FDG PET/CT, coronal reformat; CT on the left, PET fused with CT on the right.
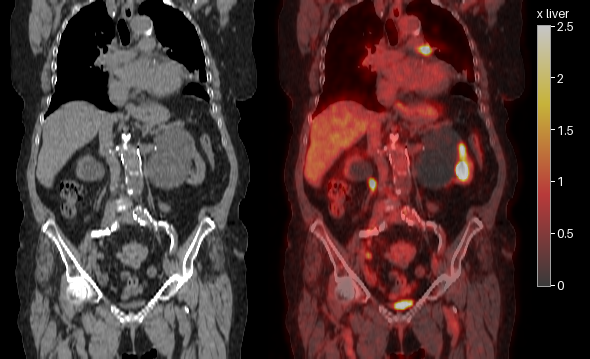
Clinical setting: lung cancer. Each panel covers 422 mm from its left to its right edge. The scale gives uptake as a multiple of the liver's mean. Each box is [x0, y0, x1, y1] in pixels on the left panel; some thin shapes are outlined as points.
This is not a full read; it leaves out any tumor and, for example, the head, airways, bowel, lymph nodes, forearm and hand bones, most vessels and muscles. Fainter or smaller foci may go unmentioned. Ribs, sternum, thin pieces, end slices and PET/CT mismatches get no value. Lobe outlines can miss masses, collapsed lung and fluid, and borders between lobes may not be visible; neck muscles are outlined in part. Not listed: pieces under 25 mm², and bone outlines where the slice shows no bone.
The plane lies in the middle of the trunk.
Urinary bladder [120, 300, 144, 308]: peak over 2.5 x liver, where the scale ends. Left kidney at [176, 144, 204, 183]. The right kidney is at [75, 156, 95, 180]. Liver, [36, 100, 105, 186] and [114, 116, 116, 121], here 1.1 times the whole liver's mean. Left lower lobe at [183, 84, 208, 99]. Right lower lobe [46, 66, 114, 115]: mean uptake 0.3 times the liver's. The right middle lobe is at [69, 59, 105, 77]. Left upper lobe [139, 0, 205, 83]: mean uptake 0.3 times the liver's. Right upper lobe, [58, 0, 114, 68], mean uptake 0.2 times the liver's. The pancreas is at [145, 125, 164, 133] and [169, 122, 184, 130]. The stomach is at [132, 103, 169, 124], mean uptake 0.8 times the liver's. Myocardium, [148, 62, 183, 96], mean uptake 0.6 times the liver's. Left atrium, [118, 59, 154, 90], mean uptake 0.7 times the liver's. Right atrium, [110, 81, 126, 93], mean uptake 0.8 times the liver's. Left ventricle [150, 72, 172, 90]: mean uptake 0.8 times the liver's. Aorta, [118, 140, 142, 196] and [132, 16, 151, 33], mean uptake 0.8 times the liver's. The left iliac artery is at outline 137,206 145,209 157,225 159,222 164,222 165,225 172,225 177,234 177,242 170,255 171,237 168,231 164,227 148,227 147,224 140,224 139,221 135,221 132,212, mean uptake 0.9 times the liver's. Right iliac artery: [91, 228, 108, 236]. Left external iliac vein: [163, 256, 169, 274]. Left iliac vein: [123, 209, 133, 221]. Right common iliac vein at [102, 206, 115, 230]. Right iliac vein at [91, 250, 96, 267]. The inferior vena cava is at [99, 112, 120, 183] and [108, 87, 128, 105], mean uptake 0.8 times the liver's. Portal and splenic vein at [142, 128, 148, 136]. The pulmonary artery is at [101, 50, 134, 65] and [139, 37, 154, 52], mean uptake 0.7 times the liver's. Left gluteus medius, [211, 240, 221, 271], mean uptake 0.3 times the liver's. The right gluteus medius is at [38, 247, 49, 283], mean uptake 0.4 times the liver's. The left gluteus minimus is at [197, 240, 209, 277], mean uptake 0.2 times the liver's. Right gluteus minimus [49, 240, 60, 289]: mean uptake 0.3 times the liver's. The left iliopsoas is at outline 195,225 198,225 198,227 194,239 183,256 180,271 177,274 170,274 168,267 170,259 176,250 180,249 189,234 192,233 and [184, 287, 197, 308], mean uptake 0.3 times the liver's. Right iliopsoas [61, 234, 90, 274] and [63, 303, 75, 317]: mean uptake 0.4 times the liver's. The left hip bone is at outline 203,219 210,219 214,227 212,230 208,230 200,240 199,249 192,262 190,277 182,277 180,286 172,293 172,296 168,296 167,299 158,299 152,308 146,312 142,321 132,321 132,315 137,315 138,312 145,309 169,278 172,278 173,275 182,274 186,253 192,246, mean uptake 0.4 times the liver's. The right ilium and acetabulum are at outline 48,219 54,222 60,239 63,240 71,255 74,256 82,271 98,287 103,299 99,299 98,302 91,302 90,299 87,299 86,293 81,286 72,286 69,283 67,280 67,268 61,258 61,253 56,246 55,240 51,239 42,230 42,225 45,225, mean uptake 0.5 times the liver's. The right pubic bone is at [111, 306, 129, 324]. The right femur is at [67, 284, 86, 302], mean uptake 0.2 times the liver's. Right ribs: [90, 0, 95, 2] and [72, 3, 78, 15] and [62, 19, 66, 27] and [57, 31, 60, 40] and [53, 47, 57, 55] and [51, 62, 55, 71] and [52, 75, 56, 83] and [47, 94, 50, 105] and [40, 112, 43, 124] and [35, 134, 38, 143]. The left ribs are at [164, 0, 172, 5] and [184, 9, 190, 18] and [201, 41, 204, 49] and [205, 59, 208, 65] and [207, 75, 210, 80] and [208, 87, 213, 96] and [212, 103, 215, 111] and [218, 119, 221, 127].
On PET there is increased uptake at [188, 162, 199, 180] and [192, 147, 196, 155], in or next to the left kidney (brightest of these: peak over 2.5 x liver, where the scale ends).
There is a focus of increased uptake in the chest, left of the midline, next to the pulmonary artery and the left upper lobe (peak over 2.5 x liver, where the scale ends), at [152, 44, 163, 55].
There is increased uptake outside the named organs at [102, 178, 107, 186] (peak over 2.5 x liver, where the scale ends).